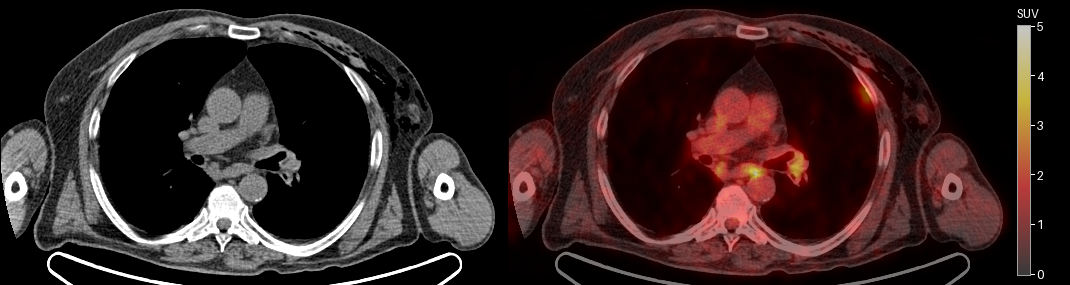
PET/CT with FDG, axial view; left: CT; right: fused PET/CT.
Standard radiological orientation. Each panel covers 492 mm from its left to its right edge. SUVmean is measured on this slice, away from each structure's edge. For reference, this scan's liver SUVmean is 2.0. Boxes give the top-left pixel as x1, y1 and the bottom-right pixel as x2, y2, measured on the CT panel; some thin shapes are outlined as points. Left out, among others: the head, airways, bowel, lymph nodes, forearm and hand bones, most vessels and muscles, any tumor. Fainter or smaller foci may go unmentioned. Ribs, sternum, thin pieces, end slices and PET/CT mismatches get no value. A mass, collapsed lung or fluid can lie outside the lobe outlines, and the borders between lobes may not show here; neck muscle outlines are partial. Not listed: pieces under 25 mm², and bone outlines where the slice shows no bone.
Thoracic level.
The lower lobe of the left lung is at x1=254 y1=159 x2=367 y2=240, mean SUV 0.4, well below the liver. Lower lobe of the right lung x1=101 y1=139 x2=211 y2=232: mean SUV 0.4, well below the liver. Middle lobe of the right lung: x1=132 y1=138 x2=150 y2=145. Upper lobe of the left lung x1=248 y1=44 x2=368 y2=165: mean SUV 0.3, well below the liver. Upper lobe of the right lung, x1=101 y1=38 x2=245 y2=154, mean SUV 0.3, well below the liver. Aorta, x1=206 y1=87 x2=240 y2=122 and x1=238 y1=173 x2=268 y2=202, mean SUV 1.6, below the liver. Pulmonary artery, outline 248,93 260,93 268,99 265,120 253,134 219,152 201,154 186,148 186,143 195,136 234,126 and x1=284 y1=156 x2=300 y2=174, mean SUV 1.8, similar to the liver. Left paraspinal muscles, x1=228 y1=240 x2=270 y2=262, mean SUV 0.8. Right paraspinal muscles x1=172 y1=238 x2=216 y2=257: mean SUV 0.9. Left humerus, x1=434 y1=173 x2=454 y2=199, mean SUV 0.7. Right humerus x1=5 y1=171 x2=26 y2=201: mean SUV 1.0. Sternum at x1=227 y1=25 x2=260 y2=38. The vertebrae (parts of two levels) are at outline 224,186 231,187 239,196 242,206 237,210 237,223 256,238 256,243 249,243 237,232 229,232 232,219 227,215 216,219 217,231 189,240 192,233 208,225 211,215 209,196 and x1=217 y1=235 x2=230 y2=249. Right ribs at x1=107 y1=53 x2=134 y2=85 and x1=89 y1=110 x2=99 y2=137 and outline 92,172 120,220 143,240 156,241 183,229 203,209 207,221 174,242 138,242 121,231 104,211 92,183. The left ribs are at x1=345 y1=67 x2=368 y2=100 and x1=371 y1=132 x2=380 y2=168 and outline 358,206 360,209 353,222 337,239 307,255 291,254 264,245 240,220 247,210 249,218 275,240 289,246 308,246 334,232.
Focal uptake in the chest, left of the midline, next to the aorta, at x1=238 y1=166 x2=249 y2=175: SUV up to 4.7 here.